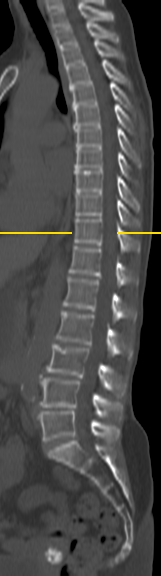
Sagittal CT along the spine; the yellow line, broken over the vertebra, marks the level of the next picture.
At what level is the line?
The slice is at T11.
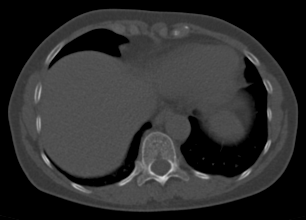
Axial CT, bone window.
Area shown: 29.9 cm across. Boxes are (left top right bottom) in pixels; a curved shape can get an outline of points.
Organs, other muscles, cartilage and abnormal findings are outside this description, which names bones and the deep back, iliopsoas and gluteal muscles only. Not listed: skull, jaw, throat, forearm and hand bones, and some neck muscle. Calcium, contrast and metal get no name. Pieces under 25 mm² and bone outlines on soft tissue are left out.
| Structure | Location |
|---|---|
| T11 vertebra | (137 132 188 184) |
| left 6th rib | (246 53 259 64) |
| left 7th rib | (263 81 271 92) |
| left 8th rib | (268 108 271 120) |
| left 9th rib | (263 141 270 154) |
| left 10th rib | (237 169 250 180) |
| left 11th rib | (193 171 208 178) |
| right 6th rib | (44 42 62 64) |
| right 7th rib | (35 84 40 103) |
| right 8th rib | (37 118 40 132) |
| right 9th rib | (41 155 51 168) |
| right 10th rib | (72 182 91 192) |
| right 11th rib | (118 161 141 185) |
| left deep back muscles | (168 179 219 197) |
| right deep back muscles | (111 182 159 200) |